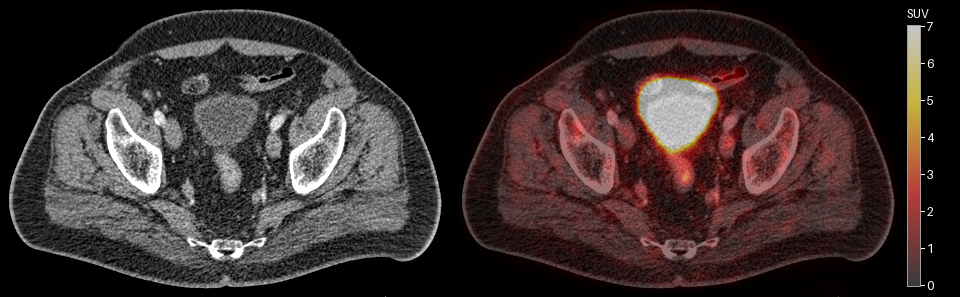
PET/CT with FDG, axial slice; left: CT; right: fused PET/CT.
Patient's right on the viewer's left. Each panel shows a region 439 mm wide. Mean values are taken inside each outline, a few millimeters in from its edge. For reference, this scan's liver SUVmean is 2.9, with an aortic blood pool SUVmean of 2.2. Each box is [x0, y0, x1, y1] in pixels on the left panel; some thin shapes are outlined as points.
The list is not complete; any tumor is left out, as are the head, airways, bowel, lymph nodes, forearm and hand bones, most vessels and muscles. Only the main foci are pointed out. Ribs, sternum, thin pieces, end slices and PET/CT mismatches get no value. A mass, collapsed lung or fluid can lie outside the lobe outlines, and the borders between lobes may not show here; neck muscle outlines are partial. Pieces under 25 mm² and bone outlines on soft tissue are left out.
The slice passes through the pelvis.
Outlined structures:
- Urinary bladder: [194, 94, 257, 145]; peak over SUV 7, where the scale ends
- Left external iliac artery: [271, 114, 286, 130]
- Right external iliac artery: [154, 109, 164, 124]
- Left external iliac vein: [267, 131, 281, 156]; SUVmean about 2.1, below the liver
- Right external iliac vein: [165, 119, 181, 147]; SUVmean about 1.4, below the liver
- Left gluteus maximus: [263, 196, 406, 258]; SUVmean about 0.6
- Right gluteus maximus: [45, 183, 187, 261]; SUVmean about 0.6
- Left gluteus medius: [327, 112, 396, 198]; SUVmean about 0.8
- Right gluteus medius: [56, 115, 98, 188]; SUVmean about 0.8
- Left gluteus minimus: outline 360,109 373,112 363,147 346,173 335,184 327,185 347,150 351,119; SUVmean about 0.9
- Right gluteus minimus: outline 82,111 95,117 102,148 125,182 103,171 86,147 80,130; SUVmean about 0.8
- Left iliopsoas: [290, 88, 352, 142]; SUVmean about 1.0
- Right iliopsoas: [96, 92, 158, 142]; SUVmean about 0.8
- Left ilium: [289, 108, 345, 193]; SUVmean about 1.2
- Right ilium: [106, 108, 160, 193]; SUVmean about 1.1
- Sacrum: [188, 237, 265, 258]; SUVmean about 0.7
Increased uptake in or close to the urinary bladder lies at [185, 77, 264, 152]; peak over SUV 7, where the scale ends.